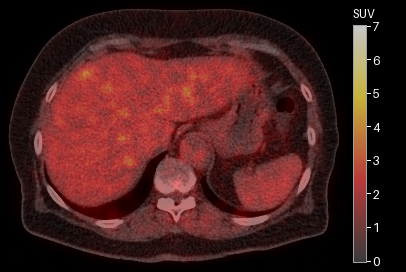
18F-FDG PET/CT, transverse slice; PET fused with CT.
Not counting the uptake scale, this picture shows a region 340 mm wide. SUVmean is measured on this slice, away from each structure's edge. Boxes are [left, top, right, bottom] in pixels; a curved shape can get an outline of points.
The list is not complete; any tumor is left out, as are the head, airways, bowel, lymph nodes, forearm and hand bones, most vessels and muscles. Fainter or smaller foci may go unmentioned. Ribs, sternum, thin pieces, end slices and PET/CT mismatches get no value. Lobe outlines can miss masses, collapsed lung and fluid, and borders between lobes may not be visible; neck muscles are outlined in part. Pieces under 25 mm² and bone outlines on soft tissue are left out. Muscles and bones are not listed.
Lower chest and upper abdomen.
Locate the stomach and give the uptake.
At [201, 76, 273, 155]; SUVmean 1.1.
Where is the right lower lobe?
Outline 160,156 147,195 125,215 95,218 74,207 97,208 127,197 138,187 149,165.
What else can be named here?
Inferior vena cava: [146, 136, 162, 150]
Spleen: [234, 154, 302, 210]; SUVmean 1.9
Liver: [43, 52, 251, 205]; SUVmean 2.2
Left lower lobe: [201, 180, 240, 213]
Aorta: [180, 137, 210, 167]; SUVmean 1.7